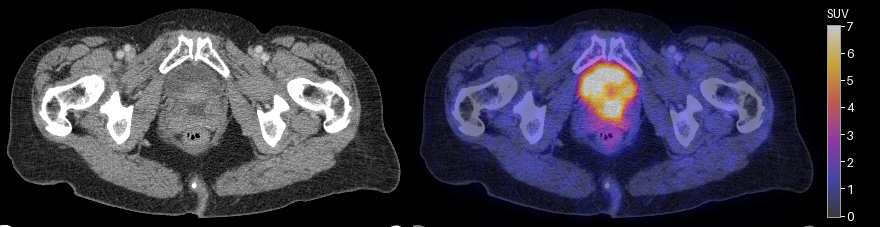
18F-FDG PET/CT, transverse slice; CT on the left, PET fused with CT on the right.
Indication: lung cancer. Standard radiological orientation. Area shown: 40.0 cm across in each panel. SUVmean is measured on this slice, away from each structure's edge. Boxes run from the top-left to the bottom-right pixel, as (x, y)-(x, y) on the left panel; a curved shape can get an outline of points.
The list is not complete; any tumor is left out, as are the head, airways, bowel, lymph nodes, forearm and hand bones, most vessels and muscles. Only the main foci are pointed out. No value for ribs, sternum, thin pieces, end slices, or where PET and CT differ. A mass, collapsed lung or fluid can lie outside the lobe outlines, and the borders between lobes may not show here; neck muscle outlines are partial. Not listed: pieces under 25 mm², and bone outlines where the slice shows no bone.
Pelvis.
Bladder, (165, 62)-(222, 104), peak above the display maximum of SUV 7. Left gluteus maximus (218, 134)-(346, 195): mean SUV 0.9. Right gluteus maximus (61, 136)-(176, 196): mean SUV 1.0. The left iliopsoas muscle is at (272, 50)-(313, 72), mean SUV 1.1. Right iliopsoas muscle, (78, 48)-(112, 67), mean SUV 1.1. Left ischium, (257, 100)-(288, 146), mean SUV 1.1. Left pubis, (195, 36)-(228, 76), mean SUV 1.4. Right ischium (103, 100)-(133, 143): mean SUV 1.1. Right pubis, (160, 33)-(193, 72), mean SUV 1.8. Coccyx or lowest sacrum at (192, 181)-(196, 187). Left femur, (287, 77)-(350, 132), mean SUV 0.7. The right femur is at (40, 74)-(105, 135), mean SUV 0.6.
Increased uptake in or close to the bladder lies at (166, 63)-(223, 122); peak above the display maximum of SUV 7.